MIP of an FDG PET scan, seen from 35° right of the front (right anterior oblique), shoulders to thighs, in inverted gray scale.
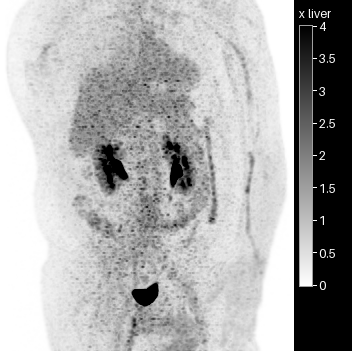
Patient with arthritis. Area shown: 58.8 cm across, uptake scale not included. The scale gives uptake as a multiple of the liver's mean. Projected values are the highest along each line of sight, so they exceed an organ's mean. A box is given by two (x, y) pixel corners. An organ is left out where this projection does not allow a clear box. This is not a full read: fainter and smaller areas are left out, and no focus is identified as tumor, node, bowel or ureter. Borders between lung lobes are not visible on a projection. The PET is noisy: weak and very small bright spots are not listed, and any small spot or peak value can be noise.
| Structure | Location | Uptake |
|---|---|---|
| heart | (128, 45)-(204, 92) | peak uptake 3.3 times the liver's mean |
| liver | (65, 61)-(198, 164) | projected value about 1.7 x the liver's mean |
| left kidney | (155, 128)-(200, 197) | peak above 4 times the liver's mean, the top of the scale |
| right kidney | (90, 132)-(134, 203) | peak above 4 times the liver's mean, the top of the scale |
| urinary bladder | (129, 279)-(162, 308) | peak above 4 times the liver's mean, the top of the scale |
Further increased uptake at (128, 316)-(140, 341), (88, 217)-(101, 226), (172, 216)-(188, 227) and (151, 208)-(157, 215) (brightest of these: peak uptake 3.8 times the liver's mean) lies outside the named organs, though on this projection it may overlap them.